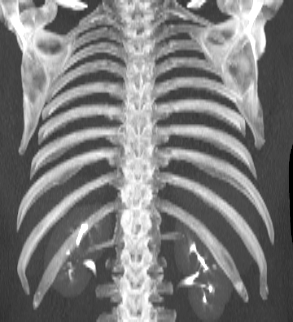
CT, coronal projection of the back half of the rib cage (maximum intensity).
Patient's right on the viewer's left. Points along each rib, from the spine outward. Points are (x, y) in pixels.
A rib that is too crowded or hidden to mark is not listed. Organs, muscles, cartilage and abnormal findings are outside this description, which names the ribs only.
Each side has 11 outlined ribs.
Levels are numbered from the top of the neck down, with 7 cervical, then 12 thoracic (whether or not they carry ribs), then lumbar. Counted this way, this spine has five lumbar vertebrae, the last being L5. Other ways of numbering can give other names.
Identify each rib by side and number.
Right 1st rib: (106, 10) (86, 18)
Left 1st rib: (184, 9)
Right 2nd rib: (108, 20) (87, 27) (68, 35)
Left 2nd rib: (208, 23)
Right 3rd rib: (109, 34) (88, 36)
Left 3rd rib: (167, 31) (187, 25)
Right 4th rib: (110, 47) (89, 50) (69, 64)
Left 4th rib: (168, 47) (189, 44)
Right 5th rib: (110, 65) (89, 67) (68, 77)
Left 5th rib: (168, 63) (189, 61) (210, 68)
Right 6th rib: (109, 87) (88, 88) (67, 97)
Left 6th rib: (168, 85) (189, 82) (209, 86)
Right 7th rib: (109, 110) (88, 110) (67, 117)
Left 7th rib: (167, 107) (188, 104) (209, 107)
Right 8th rib: (109, 132) (88, 134) (67, 142)
Left 8th rib: (167, 130) (188, 131) (209, 135)
Right 9th rib: (109, 154) (88, 157) (67, 169)
Left 9th rib: (167, 154) (188, 155) (209, 164)
Right 10th rib: (108, 178) (87, 187) (66, 204)
Left 10th rib: (167, 178) (188, 184) (208, 196)
Right 11th rib: (108, 208) (87, 225) (66, 249)
Left 11th rib: (166, 206) (187, 219) (208, 238)